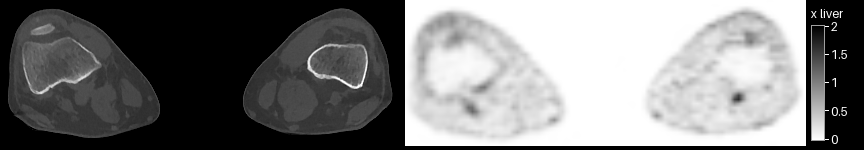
[18F]FDG PET/CT, transverse slice (bone window); CT on the left, PET in inverted gray scale on the right.
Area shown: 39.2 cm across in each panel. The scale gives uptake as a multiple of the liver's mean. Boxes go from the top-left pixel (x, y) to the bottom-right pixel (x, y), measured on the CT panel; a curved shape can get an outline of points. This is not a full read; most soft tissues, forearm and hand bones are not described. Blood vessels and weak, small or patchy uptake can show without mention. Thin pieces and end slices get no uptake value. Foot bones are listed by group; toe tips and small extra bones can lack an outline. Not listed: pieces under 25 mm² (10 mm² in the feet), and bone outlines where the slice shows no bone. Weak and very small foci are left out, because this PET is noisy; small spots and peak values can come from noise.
Knee region.
On this slice:
- Left femur: (306, 43) to (368, 88); about 0.1 x liver
- Right femur: (22, 37) to (100, 94); about 0.1 x liver
- Right kneecap: (28, 21) to (53, 34)
Focal uptake in the left knee region, at (326, 92) to (338, 103): up to 1.7 x liver. A blood vessel, other physiologic uptake, inflammation or a lesion can look like this.